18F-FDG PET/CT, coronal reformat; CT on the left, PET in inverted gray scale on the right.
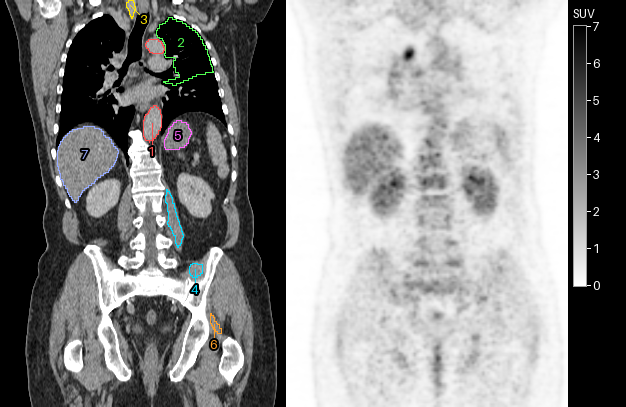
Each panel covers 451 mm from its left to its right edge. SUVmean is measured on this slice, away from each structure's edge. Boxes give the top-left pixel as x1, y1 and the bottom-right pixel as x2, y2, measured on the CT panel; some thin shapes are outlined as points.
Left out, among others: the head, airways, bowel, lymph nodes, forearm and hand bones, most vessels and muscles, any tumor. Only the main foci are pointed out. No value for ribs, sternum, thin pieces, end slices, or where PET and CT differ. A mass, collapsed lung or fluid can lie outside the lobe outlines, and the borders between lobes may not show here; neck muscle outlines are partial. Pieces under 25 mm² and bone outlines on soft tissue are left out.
The plane lies in the back part of the trunk.
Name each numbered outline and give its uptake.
1: aorta, SUVmean 2.3
2: left upper lobe, SUVmean 0.6
3: right thyroid lobe
4: left psoas and iliacus, SUVmean 1.0
5: stomach, SUVmean 2.0
6: left gluteus minimus
7: liver, SUVmean 2.9
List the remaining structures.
Left kidney: x1=176 y1=173 x2=214 y2=217; SUVmean 3.5
Right kidney: x1=86 y1=178 x2=119 y2=217; SUVmean 3.5
Left lower lobe: x1=161 y1=73 x2=225 y2=132; SUVmean 0.8
Right lower lobe: x1=57 y1=83 x2=133 y2=158 and x1=119 y1=88 x2=121 y2=91; SUVmean 0.7
Right middle lobe: x1=98 y1=81 x2=102 y2=83
Right upper lobe: x1=63 y1=15 x2=124 y2=83; SUVmean 0.7
Spleen: x1=206 y1=122 x2=226 y2=166; SUVmean 2.0
Left atrium: x1=130 y1=86 x2=150 y2=98
Portal and splenic vein: x1=193 y1=154 x2=198 y2=160
Pulmonary artery: x1=149 y1=58 x2=167 y2=70 and x1=107 y1=75 x2=115 y2=82; SUVmean 2.4
Right gluteus maximus: x1=52 y1=306 x2=64 y2=342; SUVmean 1.3
Left gluteus medius: x1=213 y1=257 x2=249 y2=337; SUVmean 1.1
Right gluteus medius: x1=60 y1=253 x2=94 y2=337; SUVmean 1.1
Right psoas: x1=118 y1=186 x2=129 y2=237; SUVmean 0.9
Left hip bone: outline 211,248 221,249 221,256 214,266 214,273 205,293 205,308 203,310 207,319 207,338 197,351 193,363 186,369 180,380 173,382 170,378 170,369 180,357 185,334 192,316 190,309 183,305 187,285 189,284 189,279 190,281 200,281 204,277; SUVmean 1.6
Right ilium and ischium: outline 87,244 97,246 107,270 110,272 115,270 113,274 113,299 117,305 106,314 115,332 120,357 125,367 130,371 127,380 119,380 114,371 107,367 105,351 98,337 97,328 101,322 102,311 99,305 99,291 93,263 83,250; SUVmean 1.7
Sacrum: x1=114 y1=270 x2=185 y2=305; SUVmean 2.5
Left clavicle: x1=173 y1=0 x2=182 y2=3
Right clavicle: x1=90 y1=0 x2=99 y2=5
Left femur: x1=219 y1=338 x2=243 y2=382; SUVmean 0.7
Right femur: x1=64 y1=339 x2=81 y2=372; SUVmean 0.6
Right humerus: x1=37 y1=0 x2=60 y2=16; SUVmean 0.9
Vertebrae (parts of 7 levels): x1=131 y1=135 x2=149 y2=149 and x1=129 y1=150 x2=158 y2=170 and x1=130 y1=171 x2=163 y2=192 and x1=133 y1=193 x2=163 y2=211 and x1=156 y1=216 x2=164 y2=226 and x1=133 y1=218 x2=141 y2=226 and x1=129 y1=233 x2=143 y2=248 and x1=156 y1=234 x2=171 y2=247 and x1=118 y1=251 x2=142 y2=269 and x1=159 y1=255 x2=175 y2=267 and x1=140 y1=266 x2=161 y2=273; SUVmean 3.0
Right ribs: x1=93 y1=13 x2=101 y2=18 and x1=75 y1=24 x2=83 y2=31 and x1=67 y1=39 x2=71 y2=46 and x1=62 y1=54 x2=66 y2=61 and x1=59 y1=69 x2=62 y2=76 and x1=57 y1=86 x2=61 y2=93 and x1=56 y1=105 x2=59 y2=112 and x1=54 y1=124 x2=57 y2=134 and x1=51 y1=148 x2=55 y2=158 and x1=56 y1=176 x2=59 y2=187 and x1=65 y1=199 x2=69 y2=207
Left ribs: x1=173 y1=15 x2=185 y2=20 and x1=191 y1=24 x2=200 y2=33 and x1=206 y1=41 x2=209 y2=48 and x1=211 y1=58 x2=214 y2=65 and x1=215 y1=73 x2=219 y2=80 and x1=219 y1=88 x2=222 y2=97 and x1=222 y1=105 x2=227 y2=113 and x1=228 y1=124 x2=232 y2=134 and x1=232 y1=146 x2=235 y2=155 and x1=232 y1=173 x2=235 y2=181 and x1=224 y1=199 x2=227 y2=202
Increased uptake in or close to the left kidney lies at x1=181 y1=189 x2=185 y2=192 and x1=183 y1=174 x2=197 y2=185; highest among them: peak SUV 5.8 in this picture. Increased uptake in or close to the right kidney lies at x1=94 y1=201 x2=97 y2=203, x1=95 y1=186 x2=98 y2=188 and x1=104 y1=178 x2=113 y2=187; brightest of these: peak SUV 6.2 in this picture.
There is a focus of increased uptake in the chest, right of the midline, next to the right upper lobe (peak above SUV 7, the top of the scale), at x1=118 y1=49 x2=127 y2=59.